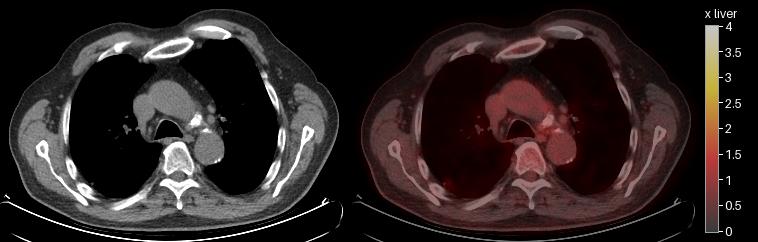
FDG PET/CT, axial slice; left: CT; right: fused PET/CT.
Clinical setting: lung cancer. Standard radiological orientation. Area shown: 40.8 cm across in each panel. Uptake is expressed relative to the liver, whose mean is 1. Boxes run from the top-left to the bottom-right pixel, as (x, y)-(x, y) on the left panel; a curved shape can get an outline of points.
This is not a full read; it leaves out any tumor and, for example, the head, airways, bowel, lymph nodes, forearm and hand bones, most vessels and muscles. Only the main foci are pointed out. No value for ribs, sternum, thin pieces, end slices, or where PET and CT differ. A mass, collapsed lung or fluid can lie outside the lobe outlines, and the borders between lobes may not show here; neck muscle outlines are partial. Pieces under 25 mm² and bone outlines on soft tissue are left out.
Thoracic level.
| Structure | Location | Uptake |
|---|---|---|
| lower lobe of the left lung | (206, 150)-(271, 193) | about 0.2 x liver |
| lower lobe of the right lung | (90, 145)-(160, 197) | about 0.3 x liver |
| upper lobe of the left lung | (182, 39)-(277, 158) | about 0.2 x liver |
| upper lobe of the right lung | (69, 56)-(159, 177) | about 0.2 x liver |
| aorta | (153, 81)-(194, 119) and (193, 131)-(223, 165) | about 0.7 x liver |
| left paraspinal muscles | (184, 190)-(213, 208) | about 0.4 x liver |
| right paraspinal muscles | (146, 189)-(173, 208) | about 0.4 x liver |
| left scapula | outline (305, 126) (313, 131) (312, 135) (302, 146) (296, 165) (273, 196) (278, 182) (288, 174) (295, 162) (300, 148) (302, 130) | - |
| right scapula | outline (41, 141) (45, 141) (48, 145) (48, 157) (53, 171) (69, 188) (79, 193) (85, 199) (86, 204) (82, 203) (58, 179) (53, 173) (48, 161) (38, 153) (36, 147) | - |
| sternum | (148, 37)-(190, 58) | - |
| vertebrae (parts of two levels) | (164, 142)-(193, 175) and (160, 179)-(198, 197) and (177, 200)-(181, 208) | about 0.8 x liver |
| right ribs | (98, 49)-(113, 60) and (63, 104)-(69, 141) and (66, 160)-(76, 178) and (79, 184)-(95, 199) and (115, 192)-(144, 209) | - |
| left ribs | (222, 32)-(230, 39) and (265, 83)-(278, 109) and (278, 130)-(284, 151) and (265, 163)-(279, 187) | - |